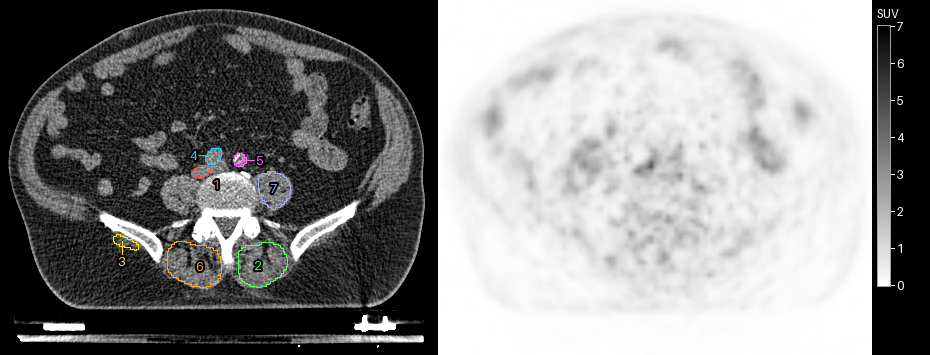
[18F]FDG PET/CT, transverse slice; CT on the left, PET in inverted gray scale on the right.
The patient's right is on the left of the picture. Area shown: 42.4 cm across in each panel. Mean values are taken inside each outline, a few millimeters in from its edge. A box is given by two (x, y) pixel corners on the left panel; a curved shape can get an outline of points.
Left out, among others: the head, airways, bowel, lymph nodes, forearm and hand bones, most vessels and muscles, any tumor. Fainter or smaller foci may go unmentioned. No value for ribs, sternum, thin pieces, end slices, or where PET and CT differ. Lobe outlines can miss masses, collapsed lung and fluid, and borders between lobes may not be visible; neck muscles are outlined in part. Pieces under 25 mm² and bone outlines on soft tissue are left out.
Lower abdomen, at the iliac crests.
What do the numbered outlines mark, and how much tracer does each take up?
1: right common iliac vein
2: left deep back muscles, SUVmean about 0.8
3: right gluteus medius
4: right common iliac artery
5: left common iliac artery
6: right deep back muscles, SUVmean about 1.0
7: left psoas, SUVmean about 1.0
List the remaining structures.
Left common iliac vein: (213, 162)-(227, 170)
Left gluteus medius: (322, 241)-(332, 244)
Right psoas: (162, 176)-(195, 212); SUVmean about 0.9
Left ilium: outline (353, 201) (358, 201) (354, 215) (334, 229) (316, 236) (294, 260) (290, 245) (299, 231); SUVmean about 1.1
Right ilium: outline (102, 211) (157, 237) (163, 248) (160, 261) (154, 260) (140, 241) (99, 220); SUVmean about 1.1
Vertebrae (parts of two levels): outline (207, 208) (247, 208) (249, 215) (257, 219) (258, 232) (255, 235) (246, 224) (241, 227) (240, 235) (230, 248) (232, 260) (227, 263) (222, 260) (221, 242) (209, 223) (201, 230) (200, 240) (191, 235) and (173, 219)-(189, 226) and (264, 221)-(280, 227) and (204, 225)-(210, 236) and (244, 227)-(250, 235)